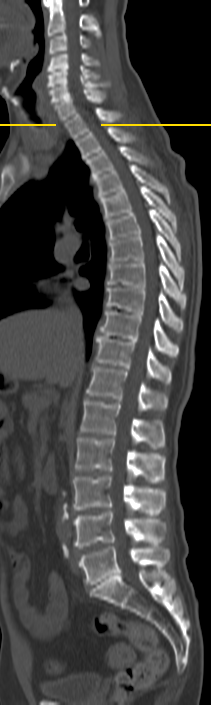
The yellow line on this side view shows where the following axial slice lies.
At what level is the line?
The slice is at T1.
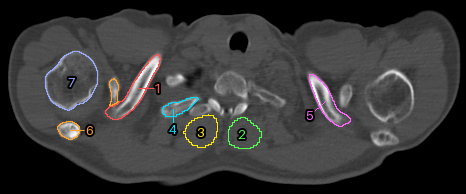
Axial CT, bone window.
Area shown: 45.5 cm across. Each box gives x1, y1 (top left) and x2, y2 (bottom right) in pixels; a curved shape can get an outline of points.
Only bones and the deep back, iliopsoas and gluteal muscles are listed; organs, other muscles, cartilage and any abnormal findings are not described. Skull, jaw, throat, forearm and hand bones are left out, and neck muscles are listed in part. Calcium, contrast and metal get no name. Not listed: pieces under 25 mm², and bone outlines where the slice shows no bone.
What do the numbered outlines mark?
1: right clavicle
2: left deep back muscles
3: right deep back muscles
4: right 2nd rib
5: left clavicle
6: right scapula
7: right humerus
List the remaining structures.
T1 vertebra: x1=215 y1=71 x2=248 y2=99 and x1=230 y1=104 x2=248 y2=116 and x1=215 y1=107 x2=223 y2=115
Part of T2: x1=189 y1=99 x2=220 y2=116
Left 1st rib: x1=250 y1=83 x2=284 y2=107
Right 1st rib: x1=166 y1=74 x2=185 y2=85
Left humerus: x1=366 y1=68 x2=413 y2=123
Left scapula: x1=371 y1=124 x2=398 y2=145 and x1=338 y1=86 x2=351 y2=111